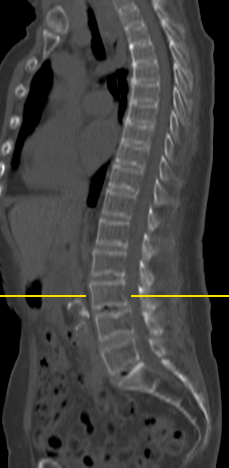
Sagittal CT along the spine; the yellow line, broken over the vertebra, marks the level of the next picture.
Level: L3.
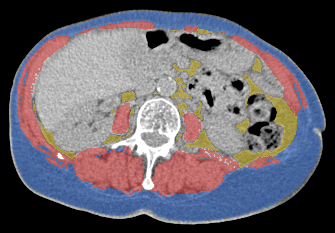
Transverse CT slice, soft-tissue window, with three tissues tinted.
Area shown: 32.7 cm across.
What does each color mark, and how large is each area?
Red: skeletal muscle, 96 cm²
Yellow: visceral fat, 27 cm²
Blue: subcutaneous fat, 142 cm²